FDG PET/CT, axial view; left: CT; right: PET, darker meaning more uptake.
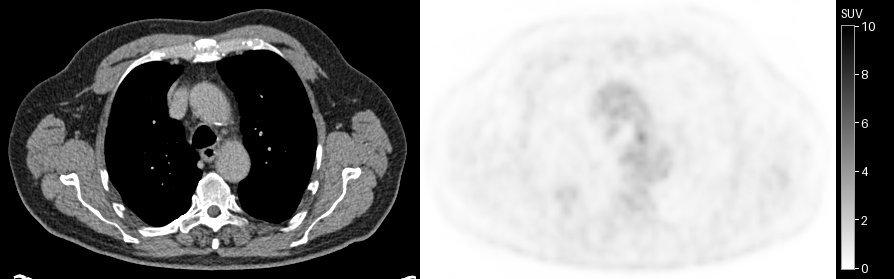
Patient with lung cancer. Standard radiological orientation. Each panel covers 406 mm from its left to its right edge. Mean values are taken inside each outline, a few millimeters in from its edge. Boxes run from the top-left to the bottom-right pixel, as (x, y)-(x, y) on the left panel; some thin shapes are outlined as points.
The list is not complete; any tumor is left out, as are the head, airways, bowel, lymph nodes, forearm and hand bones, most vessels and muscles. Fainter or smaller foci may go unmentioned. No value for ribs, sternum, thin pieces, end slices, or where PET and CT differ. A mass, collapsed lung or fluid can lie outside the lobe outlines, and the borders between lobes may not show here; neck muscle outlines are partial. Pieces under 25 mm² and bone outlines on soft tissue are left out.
Thoracic level.
Left lower lobe, (238, 185)-(295, 221), SUVmean 0.5. Left upper lobe (218, 50)-(315, 206): SUVmean 0.5. The right upper lobe is at (105, 62)-(200, 226), SUVmean 0.6. The aorta is at (190, 82)-(229, 124) and (216, 141)-(251, 181), SUVmean 2.0. The left deep back muscles are at (219, 225)-(249, 246), SUVmean 0.7. Right deep back muscles, (178, 225)-(209, 247), SUVmean 0.9. Left scapula at outline (345, 168) (358, 168) (360, 173) (357, 177) (347, 181) (342, 198) (330, 213) (315, 222) (308, 231) (306, 241) (293, 245) (294, 242) (303, 237) (309, 227) (323, 215) (340, 196) (343, 189) (342, 171). Right scapula: outline (72, 173) (77, 176) (81, 198) (106, 220) (115, 223) (127, 235) (136, 239) (136, 242) (124, 240) (121, 231) (115, 225) (101, 219) (82, 203) (72, 184) (61, 181) (62, 175). Sternum at (193, 39)-(220, 61). Vertebrae (parts of two levels) (201, 173)-(220, 183) and outline (221, 179) (229, 188) (226, 209) (232, 215) (246, 219) (248, 224) (241, 227) (224, 223) (215, 231) (206, 223) (198, 223) (182, 232) (181, 225) (201, 211) (199, 182) (202, 190) (214, 191) and (213, 239)-(217, 247): SUVmean 1.3. The right ribs are at (118, 51)-(158, 84) and (101, 171)-(107, 190) and outline (193, 196) (197, 199) (198, 210) (174, 232) (142, 234) (142, 228) (164, 227) (185, 214) (192, 206) and (113, 204)-(123, 217). Left ribs: (271, 47)-(283, 57) and (316, 145)-(320, 169) and (307, 181)-(317, 194) and (230, 198)-(240, 211) and (282, 212)-(305, 231).